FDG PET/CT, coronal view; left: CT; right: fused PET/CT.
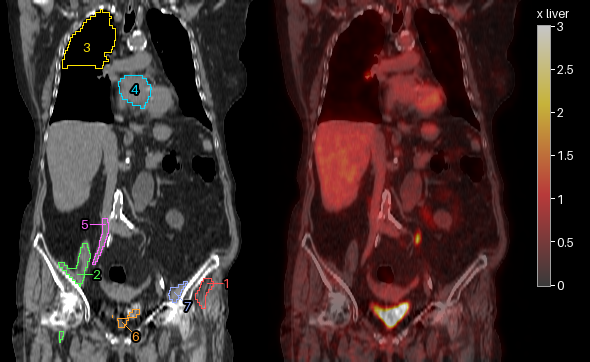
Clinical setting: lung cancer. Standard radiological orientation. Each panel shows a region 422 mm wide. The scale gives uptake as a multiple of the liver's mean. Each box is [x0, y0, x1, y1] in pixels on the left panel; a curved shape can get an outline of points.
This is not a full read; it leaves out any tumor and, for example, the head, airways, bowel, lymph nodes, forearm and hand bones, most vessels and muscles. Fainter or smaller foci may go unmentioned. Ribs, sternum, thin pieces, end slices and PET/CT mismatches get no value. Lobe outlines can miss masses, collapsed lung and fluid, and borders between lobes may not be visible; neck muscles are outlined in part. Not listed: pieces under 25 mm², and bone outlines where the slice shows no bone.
The plane lies in the middle of the trunk.
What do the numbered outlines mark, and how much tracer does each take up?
1: left gluteus minimus, about 0.3 x liver
2: right iliopsoas muscle, about 0.3 x liver
3: upper lobe of the right lung, about 0.2 x liver
4: left atrium, about 0.8 x liver
5: right iliac vein
6: bladder, peak above the display maximum of 3 x liver
7: left iliopsoas muscle
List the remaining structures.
Liver: [46, 122, 107, 211]; here 1.1 times the whole liver's mean
Lower lobe of the left lung: [200, 119, 211, 127]
Lower lobe of the right lung: [50, 75, 112, 121]; about 0.3 x liver
Middle lobe of the right lung: outline 68,66 94,66 95,69 98,69 98,71 94,72 95,80 106,81 107,78 109,81 108,86 106,89 102,89 90,77 79,77 78,74 61,74 62,69 67,69
Upper lobe of the left lung: [147, 9, 205, 118]; about 0.2 x liver
Pancreas: [146, 153, 163, 168]; about 0.6 x liver
Spleen: [203, 140, 212, 149]
Stomach with its contents: [151, 125, 171, 139]; about 0.7 x liver
Heart muscle: [143, 84, 174, 118]; about 0.8 x liver
Right atrium: [118, 100, 121, 105]
Left ventricle: [145, 90, 164, 108]
Aorta: [129, 34, 144, 49] and [113, 190, 122, 211]; about 0.7 x liver
Left common iliac artery: outline 118,212 121,212 121,214 124,215 125,218 127,218 127,221 130,222 131,225 134,225 135,228 137,228 138,233 134,233 133,230 129,230 126,224 122,224 120,218 118,217
Left iliac artery: [158, 275, 164, 289]
Right common iliac artery: [108, 212, 117, 224]
Left iliac vein: [112, 222, 130, 236]
Left external iliac vein: [156, 281, 161, 295]
IVC: [102, 128, 117, 217] and [116, 115, 122, 121] and [118, 103, 125, 108]; about 0.7 x liver
Portal or splenic vein: [146, 153, 152, 158]
Pulmonary artery: [111, 53, 150, 71]; about 0.7 x liver
Left gluteus medius: [208, 278, 218, 308]
Right gluteus medius: [23, 250, 38, 317]; about 0.4 x liver
Right gluteus minimus: [41, 259, 54, 308]; about 0.3 x liver
Left pelvic bone: outline 211,256 217,256 217,267 209,270 208,274 194,287 191,299 188,302 185,302 184,305 178,305 182,293 192,278 198,274 198,271 201,270 and [148, 303, 176, 324]; about 0.4 x liver
Left pubis: [124, 331, 138, 342]
Right iliac bone and acetabulum: outline 37,234 41,234 45,249 52,261 62,271 65,271 65,274 72,278 79,289 82,290 89,309 90,317 88,320 86,320 84,312 81,311 78,305 72,305 71,302 64,302 62,299 61,287 54,280 52,271 48,267 48,262 45,261 34,246; about 0.4 x liver
Right pubis: [106, 334, 117, 342]
Left clavicle: [170, 0, 174, 2]
Right femur: [42, 300, 82, 327]; about 0.2 x liver
Right humerus: [34, 0, 48, 5]
Right ribs: [86, 12, 93, 18] and [64, 34, 68, 43] and [59, 47, 63, 55] and [56, 62, 59, 71] and [55, 75, 58, 83] and [53, 90, 56, 96] and [50, 106, 52, 114] and [45, 134, 47, 139]
Left ribs: [162, 9, 170, 15] and [181, 22, 185, 27] and [189, 31, 193, 36] and [191, 44, 195, 52] and [194, 59, 197, 71] and [196, 78, 199, 86] and [200, 94, 204, 99] and [206, 112, 211, 121] and [215, 140, 217, 146]
On PET there is increased uptake at [108, 303, 139, 327], in or next to the bladder (peak above the display maximum of 3 x liver).
There is increased uptake outside the named organs at [148, 234, 150, 242] (up to 2.4 x liver).